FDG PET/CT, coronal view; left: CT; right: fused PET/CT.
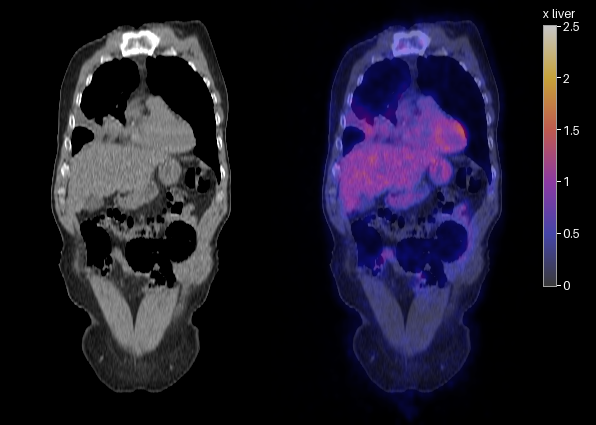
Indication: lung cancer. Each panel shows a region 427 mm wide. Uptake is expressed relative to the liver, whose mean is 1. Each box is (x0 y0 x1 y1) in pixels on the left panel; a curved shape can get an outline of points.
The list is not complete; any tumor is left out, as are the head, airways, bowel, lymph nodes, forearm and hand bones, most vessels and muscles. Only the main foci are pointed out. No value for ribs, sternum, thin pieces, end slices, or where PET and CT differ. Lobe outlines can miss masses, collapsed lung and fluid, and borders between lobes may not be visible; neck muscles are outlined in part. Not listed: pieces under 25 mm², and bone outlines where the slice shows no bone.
The plane lies in the front part of the trunk.
The gallbladder is at (83 194 104 208), mean uptake 0.6 times the liver's. Liver, (66 141 167 215), here 0.9 times the whole liver's mean. The left lower lobe is at (200 144 219 177). Right lower lobe: (72 128 92 152). Right middle lobe (81 103 124 124): mean uptake 0.6 times the liver's. Left upper lobe, (147 56 215 155), mean uptake 0.2 times the liver's. The right upper lobe is at (81 59 138 105), mean uptake 0.3 times the liver's. Stomach, (125 181 157 205) and (158 159 180 183), mean uptake 0.8 times the liver's. Myocardium at (166 119 196 152). Right atrium: (122 106 132 136). Left ventricle (173 125 192 149): mean uptake 0.9 times the liver's. Right ventricle, (133 100 176 152), mean uptake 0.8 times the liver's. Pulmonary artery at (151 97 159 99). Sternum: (120 31 155 55). Right ribs at (87 75 91 83) and (76 94 80 105) and (70 116 74 127) and (65 141 70 149) and (62 162 67 174). The left ribs are at (171 47 175 55) and (189 62 194 71) and (204 78 209 86) and (212 94 215 102) and (216 116 219 124) and (216 137 221 149) and (221 166 223 177).